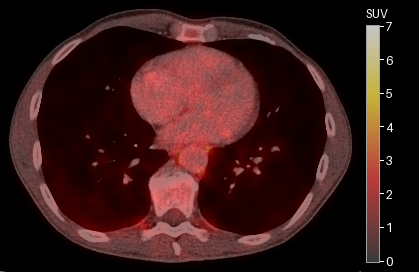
FDG PET/CT, axial slice; PET fused with CT.
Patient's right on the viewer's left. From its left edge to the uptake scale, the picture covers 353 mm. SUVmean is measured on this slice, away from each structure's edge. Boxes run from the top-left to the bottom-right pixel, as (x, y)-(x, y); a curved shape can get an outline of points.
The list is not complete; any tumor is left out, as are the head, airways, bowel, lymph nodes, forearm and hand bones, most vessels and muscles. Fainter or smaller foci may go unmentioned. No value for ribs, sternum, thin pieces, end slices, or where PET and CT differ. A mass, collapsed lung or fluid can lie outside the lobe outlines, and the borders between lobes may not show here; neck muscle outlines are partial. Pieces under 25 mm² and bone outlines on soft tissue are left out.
Chest.
The left lower lobe is at (199, 125)-(326, 233), SUVmean 0.7. Right lower lobe (38, 110)-(167, 230): SUVmean 0.7. The right middle lobe is at (38, 28)-(183, 118), SUVmean 0.4. The left upper lobe is at (208, 40)-(324, 139), SUVmean 0.4. Myocardium, outline (236, 67) (246, 68) (254, 74) (260, 88) (260, 101) (250, 123) (241, 132) (225, 136) (222, 131) (234, 124) (247, 106) (248, 87) (244, 80) (238, 79) (220, 92) (196, 95) (190, 101) (190, 94) (207, 80), SUVmean 1.4. Left atrium (161, 110)-(221, 143): SUVmean 1.8. The right atrium is at (128, 60)-(186, 124), SUVmean 1.8. The left ventricle is at (190, 80)-(247, 130), SUVmean 1.7. Right ventricle (165, 47)-(238, 95): SUVmean 1.7. Aorta, (179, 145)-(207, 172), SUVmean 1.9. Left deep back muscles, (181, 236)-(227, 255), SUVmean 1.0. Right deep back muscles, (124, 236)-(172, 255), SUVmean 1.2. Sternum: (178, 24)-(206, 40). Vertebrae (parts of two levels) (150, 173)-(195, 218) and (141, 221)-(207, 241) and (173, 242)-(178, 253): SUVmean 2.0. Right ribs at (51, 40)-(80, 64) and (30, 93)-(41, 119) and (33, 142)-(41, 169) and (41, 185)-(63, 220) and (81, 230)-(107, 241). Left ribs: (308, 67)-(323, 90) and (325, 114)-(334, 136) and (316, 154)-(327, 179) and (284, 194)-(311, 229) and (238, 234)-(267, 244).